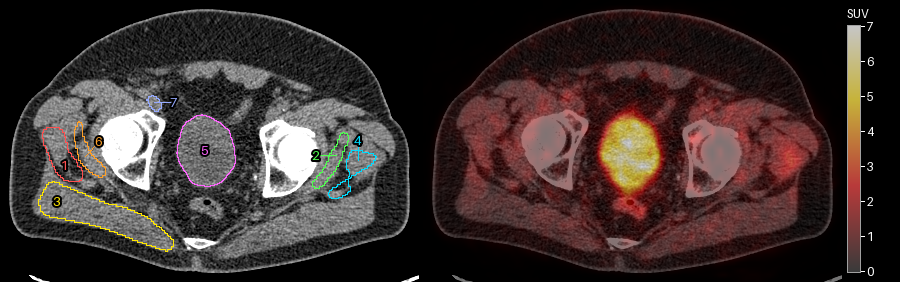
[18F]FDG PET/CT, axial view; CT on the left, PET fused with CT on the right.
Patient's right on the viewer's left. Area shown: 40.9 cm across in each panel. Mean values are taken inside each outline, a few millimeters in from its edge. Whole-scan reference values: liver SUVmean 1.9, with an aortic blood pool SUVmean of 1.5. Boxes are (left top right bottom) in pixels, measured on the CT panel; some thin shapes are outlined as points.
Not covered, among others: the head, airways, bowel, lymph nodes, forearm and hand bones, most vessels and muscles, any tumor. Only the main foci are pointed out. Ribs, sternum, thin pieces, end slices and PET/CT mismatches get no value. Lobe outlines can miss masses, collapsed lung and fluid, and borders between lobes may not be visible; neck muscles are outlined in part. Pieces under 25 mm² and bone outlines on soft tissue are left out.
The slice passes through the pelvis.
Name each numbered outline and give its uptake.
1: right gluteus medius, SUVmean 1.1
2: left gluteus minimus, SUVmean 1.2
3: right gluteus maximus, SUVmean 0.7
4: left gluteus medius
5: urinary bladder, peak above SUV 7, the top of the scale
6: right gluteus minimus, SUVmean 1.1
7: right external iliac or femoral vein
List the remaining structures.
Left external iliac or femoral artery: (280 99 291 111)
Right external iliac or femoral artery: (137 89 148 97)
Left external iliac or femoral vein: (266 106 281 118)
Left gluteus maximus: (223 195 370 255); SUVmean 0.8
Left iliopsoas: (283 101 347 125); SUVmean 1.4
Right iliopsoas: (92 82 142 111); SUVmean 1.0
Left ilium and acetabulum: (260 119 316 197); SUVmean 0.9
Right ilium and acetabulum: (108 110 164 189); SUVmean 0.7
Sacrum: (185 238 214 252)
Left femur: (277 133 319 171); SUVmean 0.5
Right femur: (97 115 142 159); SUVmean 0.7